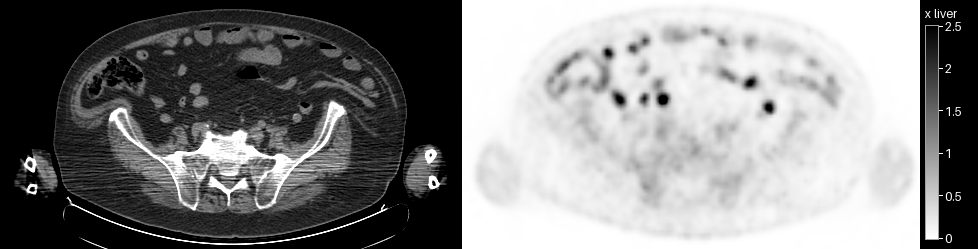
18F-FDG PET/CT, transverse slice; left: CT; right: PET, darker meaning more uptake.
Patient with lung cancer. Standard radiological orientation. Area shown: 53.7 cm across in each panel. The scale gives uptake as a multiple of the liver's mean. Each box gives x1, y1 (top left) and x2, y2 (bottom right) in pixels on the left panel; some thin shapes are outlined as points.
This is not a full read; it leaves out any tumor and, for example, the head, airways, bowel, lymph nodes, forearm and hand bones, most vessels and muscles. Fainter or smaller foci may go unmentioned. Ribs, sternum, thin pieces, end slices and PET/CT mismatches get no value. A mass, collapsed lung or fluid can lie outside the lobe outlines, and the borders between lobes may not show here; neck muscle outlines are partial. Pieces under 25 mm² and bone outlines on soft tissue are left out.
Pelvic level.
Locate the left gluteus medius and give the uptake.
Outline 341,124 349,132 349,148 344,167 286,190 284,185 288,178 301,164 331,145; mean uptake 0.3 times the liver's.
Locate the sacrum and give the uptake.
At x1=177 y1=131 x2=279 y2=183 and outline 211,178 228,190 232,189 242,179 245,180 247,185 244,188 239,187 231,191 229,193 228,202 227,194 224,191 216,186 209,185; mean uptake 0.6 times the liver's.
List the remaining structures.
Left deep back muscles: x1=233 y1=191 x2=252 y2=212; mean uptake 0.4 times the liver's
Left ilium: outline 331,102 342,107 344,112 335,121 325,144 289,172 271,205 259,208 255,196 260,182 272,173 280,161 280,155 296,159 317,142 324,129; mean uptake 0.6 times the liver's
Right gluteus medius: outline 111,132 117,132 140,154 163,168 172,179 172,188 166,189 123,166 111,150; mean uptake 0.3 times the liver's
Left gluteus maximus: x1=278 y1=184 x2=322 y2=209; mean uptake 0.2 times the liver's
Right iliac vein: x1=192 y1=123 x2=202 y2=135
Right deep back muscles: x1=200 y1=189 x2=223 y2=211; mean uptake 0.3 times the liver's
Right gluteus maximus: x1=141 y1=184 x2=176 y2=207; mean uptake 0.2 times the liver's
Right iliopsoas: x1=147 y1=128 x2=186 y2=153; mean uptake 0.4 times the liver's
Right iliac artery: x1=163 y1=116 x2=170 y2=122
Left iliac artery: x1=292 y1=113 x2=300 y2=121
Right ilium: outline 119,108 125,109 132,131 146,147 160,156 176,152 178,162 191,176 197,188 198,200 194,209 179,200 176,184 166,166 129,140 110,121 110,115; mean uptake 0.7 times the liver's
Left iliopsoas: outline 323,113 325,120 321,134 316,143 306,151 289,155 283,148 271,144 270,133 279,127 287,130 286,147 306,140 313,133; mean uptake 0.3 times the liver's
Left iliac vein: x1=250 y1=126 x2=263 y2=141
There is increased uptake outside the named organs at x1=154 y1=94 x2=161 y2=103, x1=303 y1=104 x2=310 y2=111, x1=284 y1=79 x2=292 y2=86 and x1=143 y1=49 x2=149 y2=55 (brightest of these: peak over 2.5 x liver, where the scale ends). Uptake is also increased at x1=196 y1=95 x2=205 y2=104 (peak over 2.5 x liver, where the scale ends).